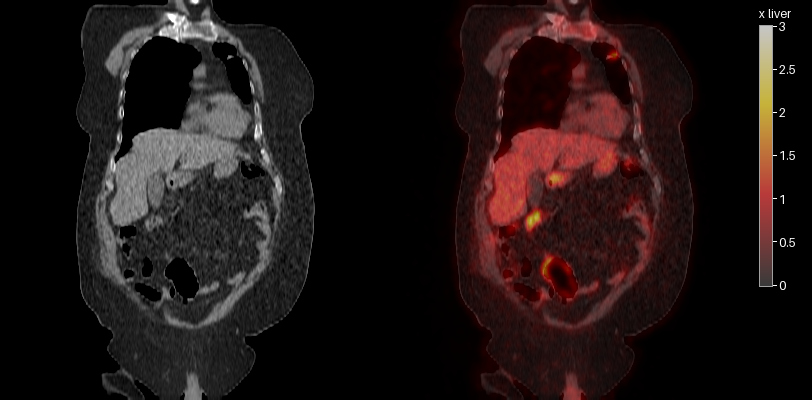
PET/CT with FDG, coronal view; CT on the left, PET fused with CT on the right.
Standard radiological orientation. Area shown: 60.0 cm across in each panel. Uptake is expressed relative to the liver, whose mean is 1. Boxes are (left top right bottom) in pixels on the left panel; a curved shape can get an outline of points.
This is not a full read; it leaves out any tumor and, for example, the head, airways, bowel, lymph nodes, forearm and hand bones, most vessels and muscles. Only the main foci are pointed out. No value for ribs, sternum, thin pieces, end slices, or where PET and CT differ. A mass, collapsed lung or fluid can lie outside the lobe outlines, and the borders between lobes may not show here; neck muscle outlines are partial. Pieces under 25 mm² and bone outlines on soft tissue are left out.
The plane lies in the front part of the trunk.
The gallbladder is at (148 172 163 205), mean uptake 0.4 times the liver's. Liver (110 128 236 227): here 1.0 times the whole liver's mean. Right lower lobe at (115 137 130 158). Right middle lobe, (123 87 187 136), mean uptake 0.2 times the liver's. Left upper lobe (213 44 250 102): mean uptake 0.2 times the liver's. Right upper lobe, (125 37 200 93), mean uptake 0.2 times the liver's. Stomach (214 156 238 177) and (168 172 193 186): mean uptake 1.1 times the liver's. Right atrium at (184 100 206 121). The right ventricle is at (196 94 247 140), mean uptake 0.6 times the liver's. Aorta: (193 66 204 80) and (195 84 200 86). Portal and splenic vein at (180 156 184 158). Right clavicle: (168 16 184 27). Sternum at (178 22 216 40). Right ribs: (121 91 124 96) and (120 106 123 118) and (117 134 121 143) and (111 159 114 171). Left rib: (255 125 260 130).
Focal uptake in the chest, left of the midline, next to the left upper lobe, at (233 53 237 55): peak uptake 1.6 times the liver's mean.
There is also increased uptake at (149 212 159 224) (peak uptake 2.4 times the liver's mean), outside the named organs.